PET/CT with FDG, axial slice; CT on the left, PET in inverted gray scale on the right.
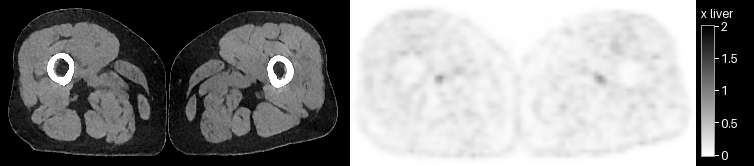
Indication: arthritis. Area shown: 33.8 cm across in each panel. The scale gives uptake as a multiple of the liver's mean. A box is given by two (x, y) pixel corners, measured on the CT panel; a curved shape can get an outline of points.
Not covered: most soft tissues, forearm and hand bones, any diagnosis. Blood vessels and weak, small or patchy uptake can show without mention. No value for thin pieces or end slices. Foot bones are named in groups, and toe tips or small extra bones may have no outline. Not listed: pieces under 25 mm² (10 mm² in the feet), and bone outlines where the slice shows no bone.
Thighs.
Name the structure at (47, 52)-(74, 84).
Right femur, mean uptake 0.1 times the liver's.
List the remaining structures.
Left femur: (267, 53)-(293, 88); mean uptake 0.1 times the liver's